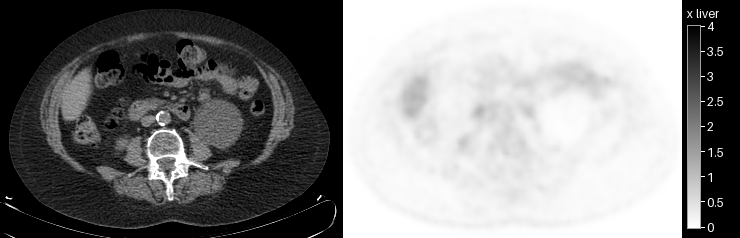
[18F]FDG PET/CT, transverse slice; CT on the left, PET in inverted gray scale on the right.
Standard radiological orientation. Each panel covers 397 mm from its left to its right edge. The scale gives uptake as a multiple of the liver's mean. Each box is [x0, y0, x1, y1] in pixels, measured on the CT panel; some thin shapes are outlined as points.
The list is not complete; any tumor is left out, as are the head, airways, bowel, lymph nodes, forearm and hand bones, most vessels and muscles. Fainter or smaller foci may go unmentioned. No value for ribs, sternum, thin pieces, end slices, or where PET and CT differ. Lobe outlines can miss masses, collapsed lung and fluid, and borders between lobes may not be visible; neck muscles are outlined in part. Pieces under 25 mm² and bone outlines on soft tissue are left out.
The slice passes through the abdomen.
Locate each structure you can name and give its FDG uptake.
Outlined structures:
Left kidney: [220, 107, 242, 144]
Right kidney: [116, 138, 127, 150]
Liver: [61, 68, 91, 121]; here 1.0 times the whole liver's mean
Pancreas: [147, 99, 161, 108]
Aorta: [156, 111, 170, 124]
IVC: [142, 115, 153, 126]
Left paraspinal muscles: [175, 170, 221, 201]; about 0.2 x liver
Right paraspinal muscles: [116, 177, 164, 202]; about 0.3 x liver
Left psoas muscle: [189, 133, 209, 160]; about 0.2 x liver
Right psoas muscle: [125, 138, 142, 165]; about 0.3 x liver
Vertebrae (parts of two levels): [146, 130, 207, 179] and outline 176,169 182,175 171,181 173,198 170,200 166,193 166,183 160,178 154,178 154,176 156,171 158,171 163,173 164,177 169,181 172,177 172,172; about 0.5 x liver